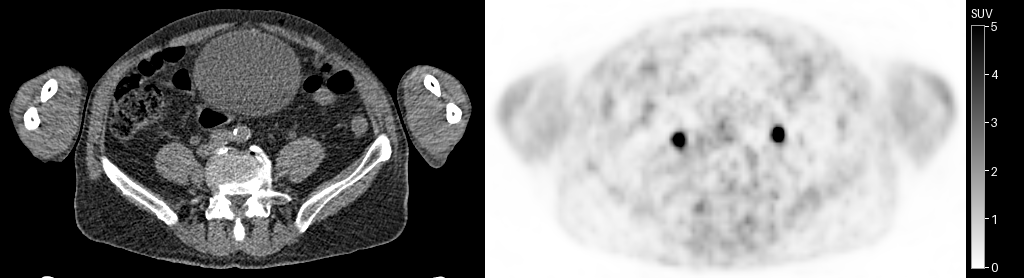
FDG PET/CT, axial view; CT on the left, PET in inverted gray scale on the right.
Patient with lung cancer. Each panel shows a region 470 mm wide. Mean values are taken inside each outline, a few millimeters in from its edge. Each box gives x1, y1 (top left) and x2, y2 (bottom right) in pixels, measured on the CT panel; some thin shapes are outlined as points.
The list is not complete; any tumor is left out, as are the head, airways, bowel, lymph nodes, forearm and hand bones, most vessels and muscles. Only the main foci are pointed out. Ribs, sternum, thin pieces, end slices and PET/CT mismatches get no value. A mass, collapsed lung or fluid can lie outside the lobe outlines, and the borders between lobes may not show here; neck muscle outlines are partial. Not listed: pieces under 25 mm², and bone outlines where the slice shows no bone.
Level of the iliac crests.
The urinary bladder is at x1=191 y1=32 x2=304 y2=118, peak SUV 1.7 in this picture. Left common iliac artery x1=233 y1=126 x2=250 y2=142: SUVmean about 1.8. The right common iliac artery is at x1=210 y1=129 x2=233 y2=142. Right common iliac vein at x1=198 y1=143 x2=217 y2=155. Left deep back muscles x1=247 y1=220 x2=292 y2=254: SUVmean about 1.3. The right deep back muscles are at x1=179 y1=218 x2=232 y2=252, SUVmean about 1.1. The left gluteus medius is at outline 376,167 377,179 360,199 334,216 318,219 321,210 331,200, SUVmean about 0.8. Right gluteus medius: x1=122 y1=196 x2=146 y2=211. Left psoas x1=276 y1=138 x2=321 y2=180: SUVmean about 0.8. The right psoas is at x1=156 y1=144 x2=198 y2=183, SUVmean about 0.9. Left ilium, outline 382,133 389,140 389,157 331,197 313,215 306,229 299,231 294,223 302,204 354,172, SUVmean about 1.0. Right ilium, outline 101,156 128,180 163,201 175,213 177,222 168,225 144,203 122,191 105,172, SUVmean about 0.9. Vertebrae (parts of two levels) outline 265,166 269,168 270,188 289,196 287,202 273,203 269,214 264,216 257,206 248,205 247,201 253,195 250,192 225,192 223,195 230,203 221,206 210,219 205,216 210,198 221,192 221,186 246,183 and x1=191 y1=198 x2=197 y2=203 and x1=219 y1=207 x2=232 y2=217 and x1=247 y1=207 x2=261 y2=216 and x1=234 y1=220 x2=244 y2=239: SUVmean about 1.4.
There is also increased uptake at x1=287 y1=127 x2=298 y2=141 and x1=187 y1=133 x2=199 y2=147 (highest among them: peak over SUV 5, where the scale ends).